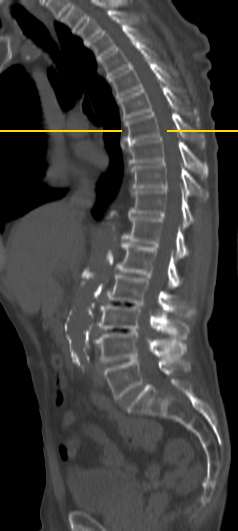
Sagittal CT along the spine; the yellow line, broken over the vertebra, marks the level of the next picture.
The slice is at T8.
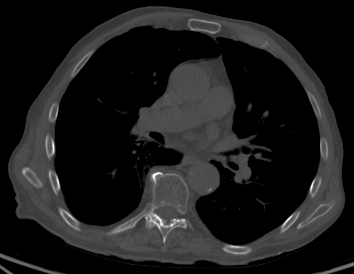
CT, axial slice, bone window.
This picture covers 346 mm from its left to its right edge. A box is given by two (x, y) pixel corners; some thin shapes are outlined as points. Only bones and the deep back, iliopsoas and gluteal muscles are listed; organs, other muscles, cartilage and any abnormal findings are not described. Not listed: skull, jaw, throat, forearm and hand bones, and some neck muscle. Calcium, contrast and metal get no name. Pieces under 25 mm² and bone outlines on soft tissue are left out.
Anatomy:
T8 vertebra: (152, 172)-(188, 213) and outline (151, 217) (167, 225) (183, 219) (186, 227) (174, 227) (163, 240) (158, 227) (147, 224)
Part of T9: (152, 214)-(160, 221)
Sternum: (187, 19)-(220, 33)
Left scapula: (298, 202)-(333, 227)
Right scapula: (23, 168)-(41, 187)
Left deep back muscles: (169, 231)-(207, 251)
Right deep back muscles: (118, 228)-(159, 247)
Right ribs: (70, 52)-(91, 78) and (49, 104)-(57, 122) and (46, 136)-(54, 159) and (49, 171)-(59, 195) and (110, 206)-(150, 233) and (60, 209)-(79, 230)
Left ribs: (308, 93)-(321, 118) and (320, 139)-(327, 159) and (309, 178)-(320, 197) and (280, 213)-(298, 233) and (222, 244)-(250, 254)